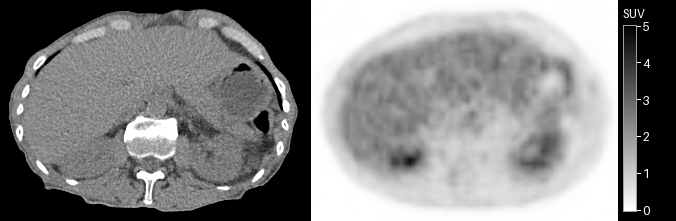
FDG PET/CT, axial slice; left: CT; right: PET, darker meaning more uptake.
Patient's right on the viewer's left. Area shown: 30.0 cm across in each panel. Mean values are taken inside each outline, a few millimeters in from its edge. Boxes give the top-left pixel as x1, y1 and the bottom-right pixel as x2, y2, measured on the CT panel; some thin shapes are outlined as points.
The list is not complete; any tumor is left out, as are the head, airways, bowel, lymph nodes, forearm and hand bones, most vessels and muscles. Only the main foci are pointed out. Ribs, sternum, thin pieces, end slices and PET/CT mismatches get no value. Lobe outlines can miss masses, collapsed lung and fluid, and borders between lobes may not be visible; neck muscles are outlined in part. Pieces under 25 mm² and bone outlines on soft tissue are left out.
Abdomen.
Outlined structures:
- Left kidney: x1=192 y1=135 x2=241 y2=177; mean SUV 2.6
- Right kidney: x1=68 y1=140 x2=106 y2=174; mean SUV 3.1
- Liver: x1=25 y1=28 x2=243 y2=164; mean SUV 2.3
- Pancreas: x1=178 y1=86 x2=229 y2=122 and x1=232 y1=121 x2=251 y2=137; mean SUV 2.1
- Stomach with its contents: x1=215 y1=61 x2=269 y2=119; mean SUV 1.7
- Aorta: x1=147 y1=95 x2=169 y2=114; mean SUV 1.7
- IVC: x1=122 y1=97 x2=141 y2=111
- Left paraspinal muscles: x1=155 y1=178 x2=209 y2=208; mean SUV 0.7
- Right paraspinal muscles: x1=92 y1=178 x2=141 y2=202; mean SUV 0.8
- Left psoas muscle: x1=176 y1=137 x2=188 y2=165
- Right psoas muscle: x1=113 y1=135 x2=124 y2=164
- Vertebrae (parts of two levels): x1=124 y1=117 x2=177 y2=140 and x1=138 y1=171 x2=163 y2=204; mean SUV 1.7
- Right ribs: x1=33 y1=57 x2=44 y2=68 and x1=22 y1=85 x2=29 y2=96 and x1=18 y1=105 x2=23 y2=113 and x1=16 y1=126 x2=21 y2=139 and x1=36 y1=162 x2=46 y2=171 and x1=67 y1=180 x2=75 y2=184
- Left ribs: x1=275 y1=78 x2=285 y2=92 and x1=284 y1=101 x2=288 y2=111 and x1=282 y1=120 x2=288 y2=128 and x1=278 y1=141 x2=281 y2=154 and x1=253 y1=169 x2=263 y2=181 and x1=219 y1=186 x2=228 y2=188
Increased uptake in or close to the right kidney lies at x1=94 y1=157 x2=103 y2=164; SUV up to 4.7 here.